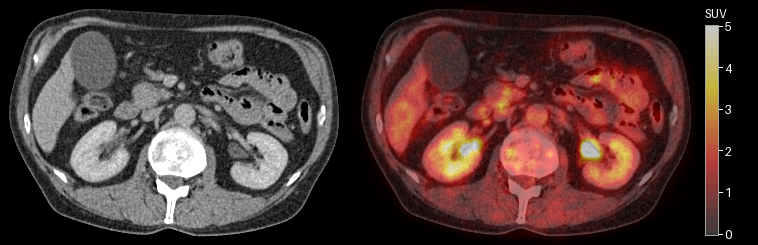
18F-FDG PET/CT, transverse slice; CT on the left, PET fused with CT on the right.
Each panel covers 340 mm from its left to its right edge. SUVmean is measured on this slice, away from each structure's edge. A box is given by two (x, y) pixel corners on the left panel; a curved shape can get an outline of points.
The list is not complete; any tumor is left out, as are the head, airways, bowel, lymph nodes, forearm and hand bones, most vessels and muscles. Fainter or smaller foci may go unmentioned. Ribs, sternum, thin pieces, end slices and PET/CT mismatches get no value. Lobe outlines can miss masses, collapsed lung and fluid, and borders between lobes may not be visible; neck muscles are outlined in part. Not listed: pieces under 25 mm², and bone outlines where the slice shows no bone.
The slice passes through the abdomen.
| Structure | Location | Uptake |
|---|---|---|
| gallbladder | (70, 32)-(115, 88) | mean SUV 0.4 |
| left kidney | (230, 132)-(287, 188) | mean SUV 2.5 |
| right kidney | (70, 121)-(127, 181) | mean SUV 2.9 |
| liver | (33, 52)-(73, 151) | mean SUV 1.9 |
| pancreas | (131, 82)-(170, 108) | mean SUV 1.9 |
| aorta | (174, 104)-(195, 125) | mean SUV 1.9 |
| IVC | (141, 109)-(160, 120) | - |
| left paraspinal muscles | (178, 195)-(257, 226) | mean SUV 1.2 |
| right paraspinal muscles | (79, 190)-(164, 223) | mean SUV 1.0 |
| left psoas muscle | (205, 155)-(213, 183) | - |
| right psoas muscle | (136, 152)-(144, 175) | - |
| vertebra | (148, 132)-(206, 177) and outline (158, 181) (171, 190) (179, 187) (187, 189) (186, 195) (179, 195) (175, 199) (172, 222) (165, 222) (168, 201) (167, 196) (159, 191) | mean SUV 2.0 |
| right ribs | (25, 115)-(29, 131) and (54, 170)-(66, 181) | - |
| left ribs | (319, 116)-(323, 123) and (287, 172)-(300, 185) | - |
Increased uptake in or close to the left kidney lies at (229, 141)-(247, 157); peak above the display maximum of SUV 5. Increased uptake in or close to the right kidney lies at (90, 142)-(99, 151), (95, 162)-(107, 173) and (107, 140)-(126, 156); brightest of these: peak above the display maximum of SUV 5.